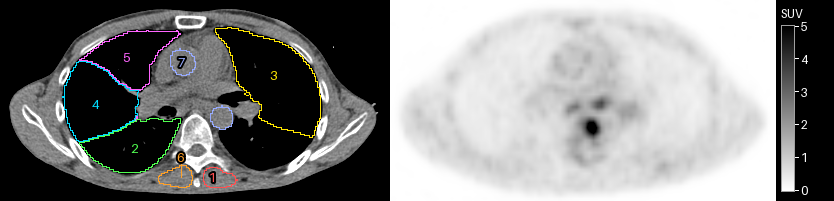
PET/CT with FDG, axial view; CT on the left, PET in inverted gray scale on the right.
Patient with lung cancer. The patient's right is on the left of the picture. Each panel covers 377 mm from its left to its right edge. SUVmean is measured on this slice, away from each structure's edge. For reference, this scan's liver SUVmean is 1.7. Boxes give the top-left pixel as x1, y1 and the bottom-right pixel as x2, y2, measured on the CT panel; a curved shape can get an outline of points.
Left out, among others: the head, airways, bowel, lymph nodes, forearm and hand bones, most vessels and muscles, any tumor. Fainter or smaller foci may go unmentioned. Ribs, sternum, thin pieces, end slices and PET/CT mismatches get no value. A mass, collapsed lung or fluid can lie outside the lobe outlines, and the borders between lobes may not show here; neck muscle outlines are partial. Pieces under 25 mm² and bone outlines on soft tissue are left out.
Chest.
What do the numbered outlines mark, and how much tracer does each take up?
1: left paraspinal muscles, mean SUV 0.7
2: lower lobe of the right lung, mean SUV 0.7, below the liver
3: upper lobe of the left lung, mean SUV 0.5, well below the liver
4: middle lobe of the right lung, mean SUV 0.4, well below the liver
5: upper lobe of the right lung, mean SUV 0.4, well below the liver
6: right paraspinal muscles, mean SUV 0.7
7: aorta, mean SUV 1.1, below the liver
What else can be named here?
Lower lobe of the left lung: x1=219 y1=116 x2=311 y2=162 and x1=254 y1=162 x2=266 y2=168; mean SUV 0.7, below the liver
Pulmonary artery: outline 207,38 217,39 223,47 222,67 218,74 202,86 190,87 154,112 144,112 146,99 175,87 193,74 198,64 198,45 and x1=243 y1=104 x2=257 y2=117; mean SUV 1.1, below the liver
Left scapula: outline 363,114 364,120 355,132 343,138 327,152 311,159 314,152 332,143 351,122
Right scapula: outline 24,106 40,118 51,137 68,148 72,156 58,149 38,126 25,118 22,111
Sternum: x1=175 y1=15 x2=205 y2=28
Vertebrae (parts of two levels): x1=176 y1=115 x2=229 y2=171 and x1=194 y1=178 x2=199 y2=186; mean SUV 1.7 away from the focus
Right ribs: x1=81 y1=39 x2=101 y2=54 and x1=59 y1=68 x2=68 y2=84 and x1=56 y1=102 x2=65 y2=121 and x1=70 y1=139 x2=92 y2=167
Left ribs: x1=292 y1=44 x2=311 y2=63 and x1=320 y1=82 x2=328 y2=101 and x1=316 y1=118 x2=326 y2=138 and x1=283 y1=151 x2=309 y2=174
A focus of increased uptake lies in the spine, at x1=196 y1=121 x2=208 y2=134; peak above the display maximum of SUV 5. Focal uptake in the chest, near the midline, next to the aorta, at x1=204 y1=98 x2=216 y2=108: SUV up to 3.6 here.